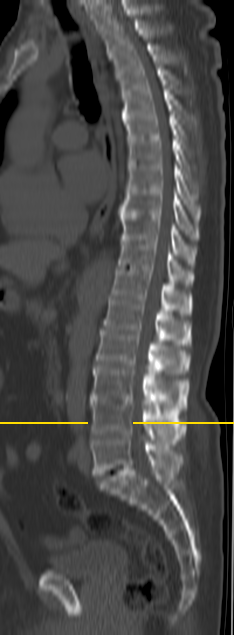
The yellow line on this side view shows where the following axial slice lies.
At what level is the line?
Level: L4.
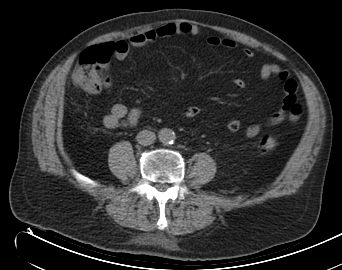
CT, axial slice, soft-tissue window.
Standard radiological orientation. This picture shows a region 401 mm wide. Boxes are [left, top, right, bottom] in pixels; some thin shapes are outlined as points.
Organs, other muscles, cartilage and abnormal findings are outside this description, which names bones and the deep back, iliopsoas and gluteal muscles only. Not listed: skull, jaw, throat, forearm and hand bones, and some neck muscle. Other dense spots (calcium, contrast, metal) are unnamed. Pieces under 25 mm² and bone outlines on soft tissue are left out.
The L4 vertebra is at [140, 149, 183, 182] and outline 140,184 161,193 174,187 185,190 181,196 179,189 175,198 168,198 164,202 165,226 158,224 161,212 157,199 154,196 149,198 145,190 142,193 131,191. Right ilium at [73, 172, 92, 183]. Left deep back muscles: [168, 199, 212, 234]. Right deep back muscles: [108, 197, 157, 229]. Left psoas: [191, 154, 214, 184]. Right psoas: [109, 143, 135, 179].